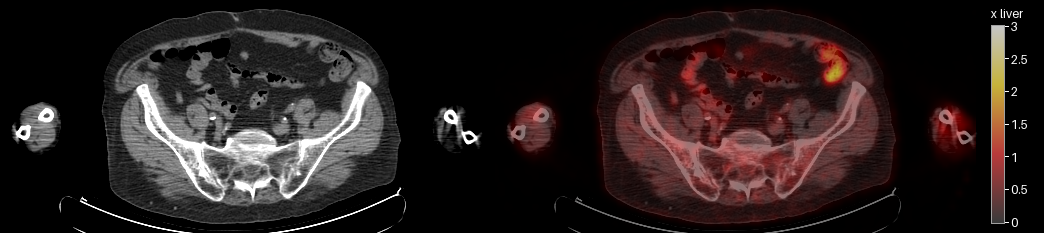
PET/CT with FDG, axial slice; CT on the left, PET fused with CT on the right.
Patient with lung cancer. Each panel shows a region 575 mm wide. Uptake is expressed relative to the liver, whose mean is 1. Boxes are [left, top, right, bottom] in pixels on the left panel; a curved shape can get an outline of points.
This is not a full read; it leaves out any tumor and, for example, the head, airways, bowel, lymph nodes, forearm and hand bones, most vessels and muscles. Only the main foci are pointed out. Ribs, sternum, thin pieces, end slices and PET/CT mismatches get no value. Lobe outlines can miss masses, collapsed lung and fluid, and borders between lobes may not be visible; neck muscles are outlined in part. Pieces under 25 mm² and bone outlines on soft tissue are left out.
The slice passes through the pelvis.
[{"structure": "left iliac artery", "location": "[286, 104, 294, 112]"}, {"structure": "right iliac artery", "location": "[209, 113, 216, 119]"}, {"structure": "left iliac vein", "location": "[274, 123, 289, 134]"}, {"structure": "right iliac vein", "location": "[215, 118, 221, 127]"}, {"structure": "left deep back muscles", "location": "[258, 188, 278, 202]", "uptake": "mean uptake 0.4 times the liver's"}, {"structure": "right deep back muscles", "location": "[225, 191, 247, 204]", "uptake": "mean uptake 0.4 times the liver's"}, {"structure": "left gluteus maximus", "location": "[305, 162, 351, 198]", "uptake": "mean uptake 0.3 times the liver's"}, {"structure": "right gluteus maximus", "location": "[149, 172, 195, 197]", "uptake": "mean uptake 0.3 times the liver's"}, {"structure": "left gluteus medius", "location": "outline 373,105 381,116 375,145 366,152 346,156 318,171 317,167 326,154 362,126", "uptake": "mean uptake 0.3 times the liver's"}, {"structure": "right gluteus medius", "location": "outline 123,117 128,118 144,139 164,149 177,160 184,175 136,159 129,152 122,137", "uptake": "mean uptake 0.4 times the liver's"}, {"structure": "right gluteus minimus", "location": "outline 134,101 139,105 143,122 159,142 148,139 135,128 131,109"}, {"structure": "left iliopsoas", "location": "[293, 87, 355, 137]", "uptake": "mean uptake 0.2 times the liver's"}, {"structure": "right iliopsoas", "location": "[156, 99, 207, 140]", "uptake": "mean uptake 0.4 times the liver's"}, {"structure": "left ilium", "location": "outline 358,82 364,83 370,89 361,106 358,122 328,146 305,184 290,197 285,197 280,192 280,184 287,179 298,162 301,142 320,138 342,122 351,108", "uptake": "mean uptake 0.5 times the liver's"}, {"structure": "right ilium", "location": "outline 143,84 147,86 164,125 179,138 200,145 201,163 219,187 218,190 222,191 220,200 212,200 203,194 175,152 148,128 144,106 136,91", "uptake": "mean uptake 0.5 times the liver's"}, {"structure": "sacrum", "location": "[201, 137, 300, 198]", "uptake": "mean uptake 0.5 times the liver's"}, {"structure": "vertebra", "location": "[246, 130, 269, 137]"}]
There is increased uptake outside the named organs at [335, 69, 342, 77] (peak uptake 2.1 times the liver's mean).